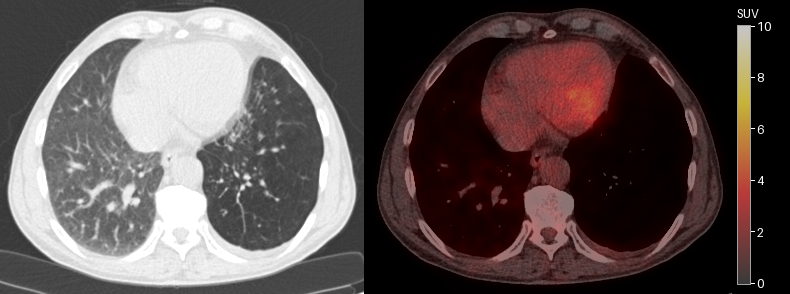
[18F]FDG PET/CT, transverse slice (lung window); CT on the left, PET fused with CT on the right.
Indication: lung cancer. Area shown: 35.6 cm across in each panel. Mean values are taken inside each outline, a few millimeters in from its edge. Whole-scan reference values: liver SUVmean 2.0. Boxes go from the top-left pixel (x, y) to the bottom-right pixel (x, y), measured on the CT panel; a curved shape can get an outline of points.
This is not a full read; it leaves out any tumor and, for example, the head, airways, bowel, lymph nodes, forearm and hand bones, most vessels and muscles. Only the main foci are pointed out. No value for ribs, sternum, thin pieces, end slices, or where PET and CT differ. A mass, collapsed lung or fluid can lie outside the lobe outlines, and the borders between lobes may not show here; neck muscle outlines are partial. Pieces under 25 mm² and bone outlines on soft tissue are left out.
The slice passes through the chest.
Anatomy and uptake:
Lower lobe of the left lung: (196, 67) to (323, 251); mean SUV 0.3, well below the liver
Lower lobe of the right lung: (42, 121) to (163, 256); mean SUV 0.8, below the liver
Middle lobe of the right lung: (45, 38) to (140, 134); mean SUV 0.5, well below the liver
Upper lobe of the left lung: (249, 56) to (281, 74)
Heart muscle: outline (227, 47) (237, 50) (246, 66) (248, 82) (243, 100) (237, 111) (217, 128) (196, 128) (179, 115) (176, 100) (196, 67); mean SUV 2.7, above the liver
Right atrium: (115, 83) to (172, 146); mean SUV 1.8, similar to the liver
Left ventricle: (192, 55) to (237, 115); mean SUV 3.2, above the liver
Right ventricle: (139, 43) to (226, 103); mean SUV 2.1, similar to the liver
Aorta: (172, 156) to (201, 185); mean SUV 1.6, below the liver
IVC: (130, 135) to (166, 151)
Left paraspinal muscles: (187, 249) to (231, 272); mean SUV 0.8
Right paraspinal muscles: (136, 249) to (178, 272); mean SUV 0.8
Sternum: (176, 30) to (187, 37)
Vertebrae (parts of two levels): (158, 186) to (204, 240) and (169, 241) to (195, 259); mean SUV 1.1
Right ribs: (58, 64) to (77, 88) and (36, 118) to (46, 143) and (38, 167) to (46, 195) and (50, 220) to (81, 256) and outline (156, 221) (159, 222) (162, 232) (152, 250) (137, 259) (125, 260) (125, 257) (147, 242) (153, 233)
Left ribs: (282, 58) to (305, 85) and (316, 109) to (328, 134) and (319, 161) to (326, 188) and (284, 213) to (315, 252) and outline (203, 221) (207, 225) (211, 238) (226, 252) (241, 258) (244, 262) (233, 262) (213, 252) (199, 232)